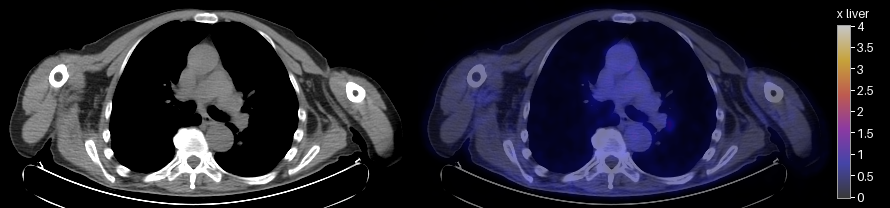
[18F]FDG PET/CT, transverse slice; left: CT; right: fused PET/CT.
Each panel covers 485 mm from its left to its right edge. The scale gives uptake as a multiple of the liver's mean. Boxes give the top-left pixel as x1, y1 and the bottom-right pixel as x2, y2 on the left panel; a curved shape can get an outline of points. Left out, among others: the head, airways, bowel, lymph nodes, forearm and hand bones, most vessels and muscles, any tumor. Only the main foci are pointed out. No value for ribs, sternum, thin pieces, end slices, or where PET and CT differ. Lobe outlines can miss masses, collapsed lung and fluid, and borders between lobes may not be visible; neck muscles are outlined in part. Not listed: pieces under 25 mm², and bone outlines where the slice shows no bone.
The slice passes through the chest.
Lower lobe of the left lung x1=216 y1=123 x2=284 y2=176: about 0.3 x liver. Lower lobe of the right lung, x1=111 y1=112 x2=201 y2=172, about 0.3 x liver. Upper lobe of the left lung, x1=212 y1=22 x2=298 y2=154, about 0.2 x liver. Upper lobe of the right lung x1=109 y1=21 x2=210 y2=135: about 0.2 x liver. Aorta, x1=189 y1=45 x2=218 y2=72 and x1=207 y1=122 x2=233 y2=152, about 0.7 x liver. The pulmonary artery is at outline 217,71 226,74 236,111 247,120 245,126 240,126 216,97 202,98 197,95 199,86, about 0.8 x liver. Left paraspinal muscles: x1=197 y1=175 x2=225 y2=188. Right paraspinal muscles at x1=167 y1=174 x2=188 y2=188. Left humerus, x1=346 y1=82 x2=364 y2=102, about 0.2 x liver. The right humerus is at x1=49 y1=65 x2=68 y2=86, about 0.3 x liver. Left scapula at outline 314,145 318,146 318,150 313,157 302,167 290,173 290,169 298,166. The right scapula is at outline 89,139 93,141 103,169 113,177 112,181 89,155 85,145. Sternum at x1=194 y1=13 x2=217 y2=22. The vertebrae (parts of two levels) are at x1=178 y1=130 x2=204 y2=148 and outline 204,145 205,163 219,176 218,181 203,171 183,171 171,180 168,178 181,164 183,151 199,152 and x1=190 y1=173 x2=195 y2=188. Right ribs at x1=121 y1=41 x2=138 y2=71 and x1=106 y1=103 x2=111 y2=118 and x1=103 y1=130 x2=109 y2=141 and x1=105 y1=149 x2=112 y2=158 and outline 177,154 180,158 179,162 165,176 150,181 143,180 145,177 164,168 and x1=117 y1=166 x2=129 y2=176. Left ribs: x1=260 y1=32 x2=274 y2=47 and x1=290 y1=74 x2=298 y2=92 and x1=298 y1=109 x2=304 y2=120 and x1=294 y1=130 x2=302 y2=141 and x1=284 y1=148 x2=296 y2=161 and x1=207 y1=153 x2=222 y2=173 and x1=240 y1=173 x2=274 y2=184.